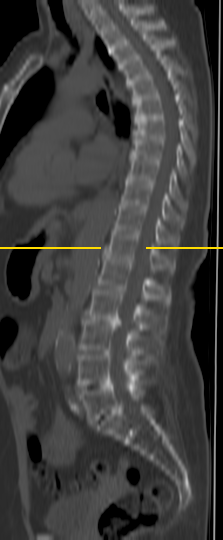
Sagittal CT along the spine; the yellow line, broken over the vertebra, marks the level of the next picture.
Level: T12.
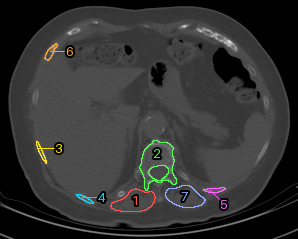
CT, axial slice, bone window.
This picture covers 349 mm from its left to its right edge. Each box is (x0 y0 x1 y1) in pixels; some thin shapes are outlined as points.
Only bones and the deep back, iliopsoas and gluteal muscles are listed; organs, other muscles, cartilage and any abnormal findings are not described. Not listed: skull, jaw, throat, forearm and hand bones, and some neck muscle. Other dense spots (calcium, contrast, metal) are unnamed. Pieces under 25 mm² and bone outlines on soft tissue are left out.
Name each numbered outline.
1: right deep back muscles
2: T12 vertebra
3: right 9th rib
4: right 10th rib
5: left 11th rib
6: right 7th rib
7: left deep back muscles
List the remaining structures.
Left 7th rib: (228 42 236 50)
Left 8th rib: (248 66 255 75)
Left 9th rib: (263 96 268 108)
Left 10th rib: (256 141 268 162)
Left 12th rib: (181 173 188 179)
Right 8th rib: (33 90 37 103)
Right 11th rib: (117 191 124 196)